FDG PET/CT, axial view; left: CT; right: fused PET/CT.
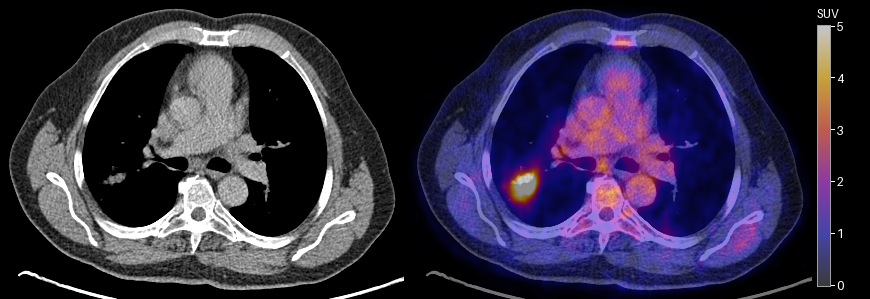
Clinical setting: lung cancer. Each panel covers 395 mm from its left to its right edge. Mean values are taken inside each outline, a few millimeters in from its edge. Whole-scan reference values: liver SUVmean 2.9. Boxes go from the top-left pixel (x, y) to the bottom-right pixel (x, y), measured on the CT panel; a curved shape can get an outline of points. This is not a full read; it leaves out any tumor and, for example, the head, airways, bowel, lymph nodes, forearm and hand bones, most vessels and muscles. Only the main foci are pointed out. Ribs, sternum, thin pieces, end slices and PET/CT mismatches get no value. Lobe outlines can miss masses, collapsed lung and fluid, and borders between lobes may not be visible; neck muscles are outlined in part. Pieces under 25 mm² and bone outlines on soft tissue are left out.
Chest.
Anatomy and uptake:
- Left lower lobe: (230, 167) to (325, 235); SUVmean 0.7, well below the liver
- Right lower lobe: (104, 171) to (182, 226); SUVmean 0.8, well below the liver
- Left upper lobe: (233, 48) to (325, 172); SUVmean 0.7, well below the liver
- Right upper lobe: (83, 45) to (185, 209); SUVmean 0.7, well below the liver
- Aorta: (218, 176) to (248, 206) and (170, 96) to (200, 123); SUVmean 2.3, below the liver
- Pulmonary artery: outline (206, 54) (217, 54) (231, 67) (229, 143) (252, 161) (262, 162) (265, 165) (263, 177) (247, 177) (230, 166) (222, 146) (196, 152) (169, 152) (173, 136) (203, 113) (203, 91) (190, 78) (189, 70) (193, 62); SUVmean 2.1, below the liver
- Left deep back muscles: (201, 235) to (237, 255); SUVmean 0.9
- Right deep back muscles: (157, 233) to (188, 252); SUVmean 1.1
- Left scapula: outline (347, 211) (354, 213) (351, 220) (330, 225) (317, 244) (293, 259) (298, 250) (316, 241) (327, 223)
- Right scapula: outline (50, 172) (64, 181) (70, 194) (72, 209) (88, 227) (96, 245) (91, 242) (86, 229) (72, 216) (66, 192) (48, 178) (47, 174)
- Sternum: (199, 30) to (231, 45)
- Vertebrae (parts of two levels): outline (190, 178) (208, 182) (216, 199) (212, 214) (225, 222) (236, 240) (211, 229) (200, 232) (178, 229) (161, 237) (161, 230) (184, 212) (180, 184) and (190, 233) to (200, 250); SUVmean 2.4
- Right ribs: outline (143, 44) (148, 49) (135, 53) (120, 65) (109, 79) (88, 121) (84, 123) (84, 116) (104, 79) (127, 54) and (75, 153) to (83, 187) and outline (179, 203) (180, 212) (174, 214) (155, 235) (118, 237) (98, 221) (127, 228) (145, 227) (164, 217)
- Left ribs: outline (287, 51) (288, 57) (299, 65) (313, 87) (325, 116) (326, 126) (321, 120) (320, 111) (306, 82) (291, 64) (280, 57) and (315, 170) to (331, 217) and outline (219, 203) (252, 233) (264, 238) (289, 238) (289, 241) (282, 246) (266, 247) (238, 239) (235, 231) (216, 213)
Focal uptake in the right lung field, in or next to the right upper lobe, at (104, 173) to (128, 199): peak above SUV 5, the top of the scale.